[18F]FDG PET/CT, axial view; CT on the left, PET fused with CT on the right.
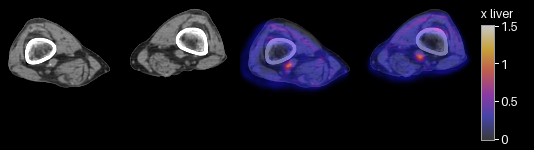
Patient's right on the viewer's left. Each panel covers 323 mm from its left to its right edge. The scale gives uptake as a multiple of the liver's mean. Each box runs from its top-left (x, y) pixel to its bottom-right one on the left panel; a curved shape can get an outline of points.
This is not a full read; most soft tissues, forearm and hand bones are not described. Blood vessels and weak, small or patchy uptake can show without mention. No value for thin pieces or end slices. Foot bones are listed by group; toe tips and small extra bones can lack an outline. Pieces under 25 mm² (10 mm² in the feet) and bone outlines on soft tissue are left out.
Thigh level.
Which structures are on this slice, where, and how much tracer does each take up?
Left femur (176, 27) to (207, 55): mean uptake 0.1 times the liver's. The right femur is at (25, 38) to (56, 63), mean uptake 0.2 times the liver's.